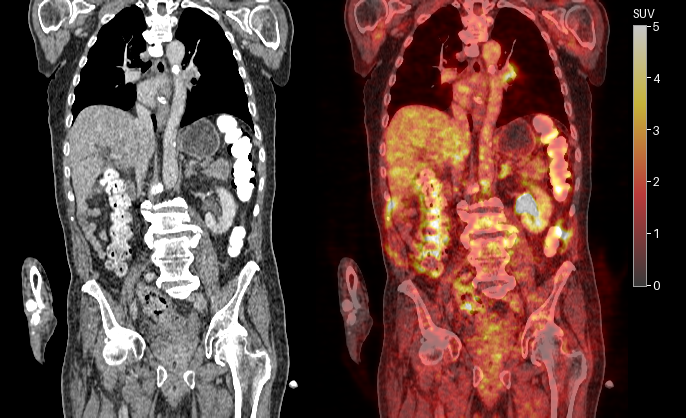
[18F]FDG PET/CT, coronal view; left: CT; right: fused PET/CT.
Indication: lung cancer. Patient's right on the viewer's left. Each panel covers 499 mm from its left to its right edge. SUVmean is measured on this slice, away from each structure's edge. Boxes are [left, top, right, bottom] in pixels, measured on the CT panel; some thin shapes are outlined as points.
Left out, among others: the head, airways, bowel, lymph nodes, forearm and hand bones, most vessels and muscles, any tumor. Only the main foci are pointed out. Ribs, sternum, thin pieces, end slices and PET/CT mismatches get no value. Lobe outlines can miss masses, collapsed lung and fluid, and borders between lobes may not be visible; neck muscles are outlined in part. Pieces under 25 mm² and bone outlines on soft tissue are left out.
The plane lies in the middle of the trunk.
Anatomy and uptake:
- Left adrenal gland: [185, 163, 196, 177]
- Left kidney: [204, 187, 235, 233]; SUVmean 3.3
- Liver: [69, 105, 154, 205]; SUVmean 2.8
- Left lower lobe: [181, 67, 252, 128]; SUVmean 0.6
- Right lower lobe: outline 134,88 133,104 128,110 122,110 109,104 89,104 84,106 73,119 72,107 76,96 91,94 92,96 128,97 and [151, 114, 154, 126]; SUVmean 0.6
- Right middle lobe: [74, 77, 133, 96]; SUVmean 0.6
- Left upper lobe: [175, 7, 236, 85]; SUVmean 0.6
- Right upper lobe: [80, 6, 144, 80]; SUVmean 0.6
- Pancreas: [200, 159, 209, 166]
- Stomach: [180, 118, 218, 158]; SUVmean 1.1
- Left atrium: [139, 81, 164, 104]; SUVmean 2.4
- Aorta: [162, 41, 185, 185]; SUVmean 2.4
- Right iliac artery: [144, 272, 152, 280] and [131, 300, 135, 308]
- Left iliac vein: [191, 292, 205, 306]; SUVmean 2.2
- Right iliac vein: [131, 307, 137, 320]
- Inferior vena cava: [136, 107, 152, 138] and [134, 150, 147, 188]; SUVmean 2.5
- Portal and splenic vein: [188, 159, 196, 164] and [112, 154, 120, 156]
- Pulmonary artery: [126, 71, 140, 81] and [194, 71, 198, 74]; SUVmean 2.5
- Left gluteus medius: [247, 276, 268, 344]; SUVmean 1.1
- Right gluteus medius: [80, 306, 89, 338]; SUVmean 0.9
- Left gluteus minimus: outline 240,302 245,304 246,320 259,339 258,346 253,346 251,337 239,321 237,309; SUVmean 1.3
- Right gluteus minimus: [88, 296, 99, 338]; SUVmean 1.0
- Left iliopsoas: outline 193,212 198,214 201,219 215,255 215,265 217,266 215,286 221,289 227,281 237,276 236,290 231,294 225,305 217,310 214,310 212,306 209,289 204,279 197,273 195,265 202,227 193,220 191,216; SUVmean 1.9
- Right iliopsoas: outline 143,257 147,259 148,263 142,273 135,279 129,302 129,325 124,327 113,314 102,291 106,291 117,300 120,297 124,276 127,275 133,264 and [103, 369, 116, 387]; SUVmean 1.3
- Left ilium and acetabulum: outline 249,261 255,262 259,269 253,272 236,309 236,321 245,330 246,335 223,336 219,340 214,340 211,343 211,355 206,357 205,337 214,313 225,306 235,293 240,272; SUVmean 1.7
- Left pubic bone: [183, 369, 194, 389]; SUVmean 1.6
- Left acetabulum: [214, 356, 220, 363]
- Right ilium and acetabulum: outline 88,279 95,281 117,323 122,328 128,328 142,337 144,353 140,359 136,359 131,350 126,350 119,342 110,340 106,335 99,302 91,293 82,290 82,285; SUVmean 1.4
- Right pubic bone: [157, 366, 166, 387]; SUVmean 1.6
- Sacrum: [166, 285, 190, 297]
- Left femur: [215, 334, 270, 417]; SUVmean 1.1
- Right femur: [102, 339, 127, 365]; SUVmean 1.0
- Left humerus: [249, 6, 278, 50]; SUVmean 1.0
- Right humerus: [38, 0, 72, 33]; SUVmean 0.6
- Left scapula: [226, 7, 251, 33] and [255, 0, 268, 5]; SUVmean 1.4
- Right scapula: [69, 0, 93, 21]; SUVmean 1.2
- Vertebrae (parts of 9 levels): [149, 0, 171, 5] and [166, 0, 179, 12] and outline 144,2 146,2 147,4 156,4 156,14 159,17 166,17 167,15 168,18 166,18 165,20 161,20 160,18 155,18 154,20 152,20 151,17 153,16 153,13 and [144, 21, 170, 36] and [143, 36, 170, 51] and [149, 51, 162, 55] and [155, 197, 178, 207] and [151, 212, 189, 233] and [149, 236, 196, 261] and [155, 257, 196, 282]; SUVmean 2.3
- Right ribs: [136, 2, 142, 6] and [101, 15, 114, 23] and [146, 17, 149, 23] and [88, 36, 95, 46] and [80, 56, 86, 66] and [73, 75, 79, 85] and [68, 94, 74, 104] and [66, 114, 72, 126] and [63, 142, 68, 155] and [65, 167, 68, 175] and [68, 191, 73, 200]
- Left ribs: outline 183,0 188,0 189,2 192,2 193,4 195,4 196,6 199,6 200,7 208,7 209,9 212,9 213,12 215,13 216,15 217,15 217,18 214,18 213,16 210,16 209,14 207,14 206,12 204,12 204,11 202,10 201,8 199,8 198,6 182,6 181,4 and [172, 17, 176, 23] and [225, 32, 232, 42] and [232, 51, 240, 59] and [238, 67, 243, 76] and [244, 84, 250, 95] and [249, 103, 254, 115] and [254, 126, 260, 138] and [260, 148, 263, 160] and [259, 178, 262, 188] and [253, 204, 258, 215]
On PET there is increased uptake at [199, 193, 224, 226] and [211, 219, 214, 222], in or next to the left kidney (highest among them: peak above SUV 5, the top of the scale).
There is a focus of increased uptake in the chest, left of the midline (peak SUV 4.8 in this picture), at [188, 71, 196, 80]. Focal uptake in the lower chest or upper abdomen, left of the midline, at [232, 133, 238, 138]: peak SUV 4.5 in this picture.
There is also increased uptake at [239, 225, 252, 239], [108, 232, 123, 243], [105, 251, 121, 256], [113, 219, 123, 228] and [110, 208, 122, 213] (brightest of these: peak above SUV 5, the top of the scale), outside the named organs. Uptake is also increased at [71, 201, 78, 211] (peak above SUV 5, the top of the scale).